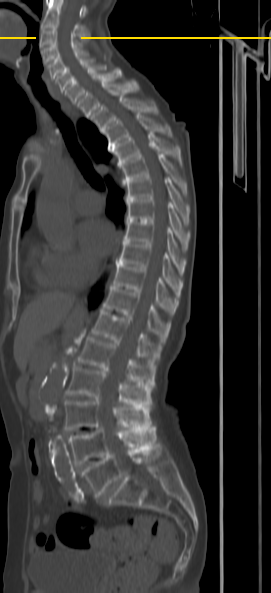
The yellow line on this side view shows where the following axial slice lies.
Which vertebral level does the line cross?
Level: C3.
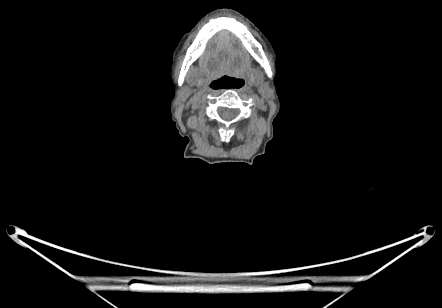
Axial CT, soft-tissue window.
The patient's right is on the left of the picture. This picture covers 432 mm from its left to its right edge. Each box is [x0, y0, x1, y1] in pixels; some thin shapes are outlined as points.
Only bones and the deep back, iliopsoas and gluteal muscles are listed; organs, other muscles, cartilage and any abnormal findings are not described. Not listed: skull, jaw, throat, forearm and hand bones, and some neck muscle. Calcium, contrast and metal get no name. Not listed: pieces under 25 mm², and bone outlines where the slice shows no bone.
Structures:
Part of C2: [219, 126, 233, 141]
C3 vertebra: [207, 90, 251, 127]